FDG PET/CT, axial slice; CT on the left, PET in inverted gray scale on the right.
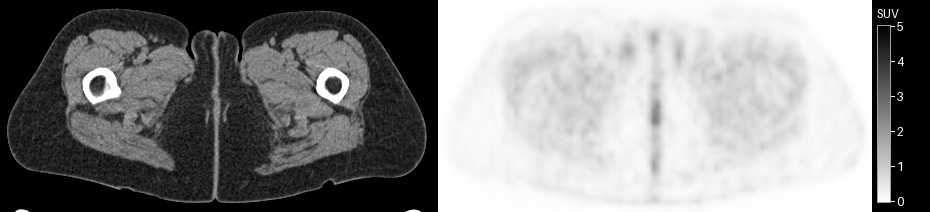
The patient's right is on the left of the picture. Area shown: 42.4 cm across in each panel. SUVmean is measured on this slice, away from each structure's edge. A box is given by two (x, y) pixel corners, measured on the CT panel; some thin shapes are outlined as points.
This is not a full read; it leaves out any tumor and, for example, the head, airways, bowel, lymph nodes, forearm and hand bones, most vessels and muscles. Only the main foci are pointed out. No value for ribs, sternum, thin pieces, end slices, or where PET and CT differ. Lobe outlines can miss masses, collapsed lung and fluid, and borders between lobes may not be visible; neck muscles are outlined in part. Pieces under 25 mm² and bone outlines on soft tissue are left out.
Level of the upper thighs, below the pelvic bones.
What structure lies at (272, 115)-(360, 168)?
Left gluteus maximus, SUVmean about 0.6.
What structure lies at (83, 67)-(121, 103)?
Right femur, SUVmean about 0.6.
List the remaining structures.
Left femur: (316, 68)-(348, 103); SUVmean about 0.6
Right gluteus maximus: (71, 115)-(169, 165); SUVmean about 0.6